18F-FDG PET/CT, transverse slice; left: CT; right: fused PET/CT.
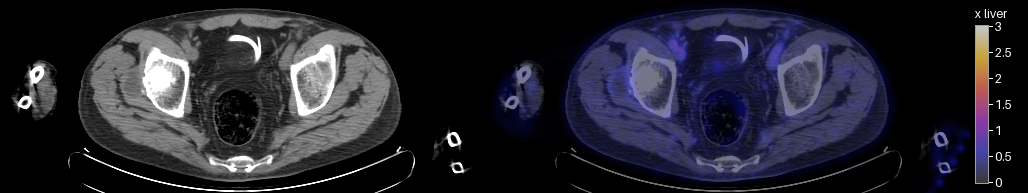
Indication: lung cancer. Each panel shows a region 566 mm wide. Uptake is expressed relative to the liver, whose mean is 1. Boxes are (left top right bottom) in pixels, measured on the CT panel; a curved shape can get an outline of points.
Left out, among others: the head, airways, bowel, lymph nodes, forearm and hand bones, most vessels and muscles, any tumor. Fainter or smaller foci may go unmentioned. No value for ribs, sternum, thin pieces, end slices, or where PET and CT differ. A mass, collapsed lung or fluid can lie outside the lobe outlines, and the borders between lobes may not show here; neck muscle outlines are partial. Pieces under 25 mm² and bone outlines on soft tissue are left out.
The slice passes through the pelvis.
Outlined structures:
Left external iliac or femoral artery: (285 43 295 55)
Right external iliac or femoral artery: (182 40 189 49)
Left external iliac vein: (279 53 289 69)
Right external iliac or femoral vein: (186 47 197 61)
Left gluteus maximus: outline 372,113 374,117 371,124 357,136 292,164 277,163 287,148 310,133; mean uptake 0.2 times the liver's
Right gluteus maximus: outline 106,112 150,123 167,131 190,145 209,166 200,167 188,163 126,137 110,124; mean uptake 0.2 times the liver's
Left gluteus medius: (340 64 385 116); mean uptake 0.2 times the liver's
Right gluteus medius: (92 59 129 114); mean uptake 0.3 times the liver's
Left gluteus minimus: outline 351,54 361,59 357,81 337,107 324,112 342,77 346,58; mean uptake 0.2 times the liver's
Right gluteus minimus: (118 56 153 109); mean uptake 0.3 times the liver's
Left iliopsoas: (295 31 350 59); mean uptake 0.2 times the liver's
Right iliopsoas: (136 31 184 59); mean uptake 0.3 times the liver's
Left ilium and acetabulum: (291 45 335 115); mean uptake 0.2 times the liver's
Right ilium and acetabulum: (143 48 188 117); mean uptake 0.2 times the liver's
Coccyx or lowest sacrum: (209 156 271 171)